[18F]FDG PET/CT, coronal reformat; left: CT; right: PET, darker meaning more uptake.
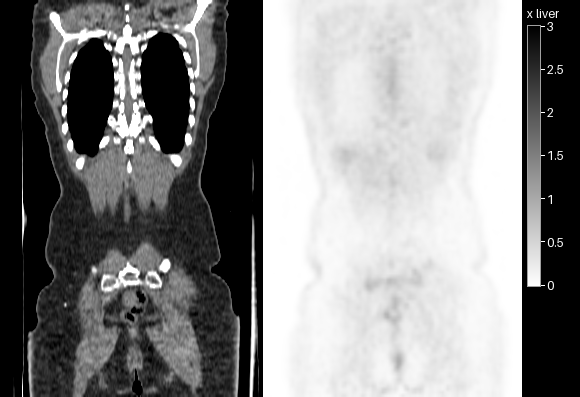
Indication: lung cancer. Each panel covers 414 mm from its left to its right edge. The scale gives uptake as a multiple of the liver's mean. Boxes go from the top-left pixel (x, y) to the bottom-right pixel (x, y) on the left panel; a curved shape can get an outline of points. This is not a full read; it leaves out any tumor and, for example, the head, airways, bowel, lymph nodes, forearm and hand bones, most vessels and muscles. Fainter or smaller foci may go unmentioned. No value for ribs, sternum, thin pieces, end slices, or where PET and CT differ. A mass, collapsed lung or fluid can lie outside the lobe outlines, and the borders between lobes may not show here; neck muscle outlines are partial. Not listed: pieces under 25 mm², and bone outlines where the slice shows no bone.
The plane lies in the back part of the trunk.
Structures:
- Left lower lobe: (140, 50) to (188, 149); mean uptake 0.3 times the liver's
- Right lower lobe: (68, 53) to (112, 152); mean uptake 0.2 times the liver's
- Left upper lobe: (146, 34) to (183, 58); mean uptake 0.3 times the liver's
- Right upper lobe: (76, 38) to (107, 58)
- Left deep back muscles: (132, 144) to (168, 208) and (132, 244) to (157, 271) and (130, 9) to (148, 33); mean uptake 0.3 times the liver's
- Right deep back muscles: (87, 144) to (126, 212) and (104, 253) to (124, 274) and (105, 13) to (123, 33); mean uptake 0.4 times the liver's
- Left gluteus maximus: (150, 269) to (201, 387); mean uptake 0.3 times the liver's
- Right gluteus maximus: (75, 278) to (115, 390); mean uptake 0.3 times the liver's
- Left ilium: (159, 259) to (169, 271)
- Right ilium: (92, 269) to (96, 271)
- Sacrum: (101, 263) to (141, 290) and (146, 272) to (161, 287); mean uptake 0.6 times the liver's
- Left scapula: outline (198, 0) (211, 0) (211, 2) (205, 6) (204, 12) (194, 28) (199, 66) (197, 77) (195, 77) (198, 65) (195, 38) (189, 30) (180, 30) (179, 27) (177, 30) (175, 25) (188, 25) (192, 21); mean uptake 0.3 times the liver's
- Right scapula: outline (51, 13) (55, 13) (55, 15) (58, 16) (60, 27) (63, 31) (65, 31) (66, 34) (79, 34) (80, 31) (85, 31) (82, 40) (68, 40) (67, 43) (64, 44) (63, 49) (60, 50) (58, 63) (60, 90) (57, 90) (56, 87) (56, 69) (59, 50) (61, 44) (63, 43) (63, 38) (61, 37) (59, 31) (56, 30) (55, 25) (51, 21)
- Vertebrae (parts of 12 levels): (125, 3) to (128, 8) and (126, 16) to (128, 21) and (123, 25) to (131, 37) and (108, 31) to (145, 46) and (115, 44) to (123, 52) and (131, 44) to (137, 52) and (119, 59) to (122, 74) and (130, 59) to (134, 74) and (119, 75) to (124, 87) and (129, 75) to (134, 87) and (120, 88) to (124, 99) and (131, 88) to (135, 99) and (119, 103) to (123, 112) and (133, 103) to (139, 115) and (112, 116) to (144, 137) and (113, 138) to (119, 143) and (140, 138) to (143, 143) and (124, 141) to (133, 152) and (127, 163) to (131, 171)
- Right ribs: (82, 31) to (104, 40) and (105, 44) to (112, 49) and (70, 53) to (75, 62) and (113, 59) to (117, 65) and (114, 69) to (118, 80) and (65, 72) to (69, 83) and (115, 84) to (118, 93) and (63, 91) to (66, 99) and (113, 100) to (118, 105) and (62, 106) to (66, 115) and (108, 116) to (115, 127) and (62, 125) to (66, 133) and (100, 134) to (108, 146) and (67, 141) to (71, 149) and (76, 159) to (82, 168)
- Left ribs: (146, 31) to (155, 40) and (176, 34) to (185, 46) and (140, 44) to (145, 52) and (184, 53) to (190, 62) and (136, 59) to (140, 65) and (188, 69) to (192, 77) and (135, 72) to (139, 80) and (190, 84) to (194, 93) and (136, 84) to (140, 93) and (190, 97) to (194, 108) and (138, 100) to (144, 105) and (189, 116) to (194, 127) and (143, 116) to (151, 124) and (186, 134) to (191, 146) and (149, 138) to (158, 149) and (173, 156) to (180, 165)